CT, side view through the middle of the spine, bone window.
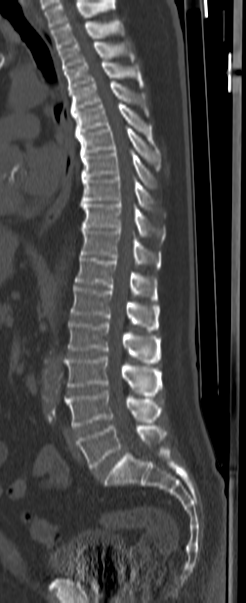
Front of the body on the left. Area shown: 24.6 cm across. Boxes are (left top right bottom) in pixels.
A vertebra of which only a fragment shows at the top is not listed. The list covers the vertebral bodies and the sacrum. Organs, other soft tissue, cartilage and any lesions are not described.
Vertebral bodies, top to bottom:
- T1: (46 8 65 25)
- T2: (53 27 73 44)
- T3: (61 48 80 65)
- T4: (64 66 91 86)
- T5: (72 87 97 104)
- T6: (73 108 105 130)
- T7: (80 129 113 152)
- T8: (84 153 118 175)
- T9: (84 179 121 200)
- T10: (86 204 119 227)
- T11: (83 231 119 254)
- T12: (76 258 114 284)
- L1: (72 288 110 316)
- L2: (69 324 107 350)
- L3: (67 358 107 386)
- L4: (68 393 111 425)
- L5: (78 428 119 466)
- Sacrum and coccyx: (103 447 197 584)